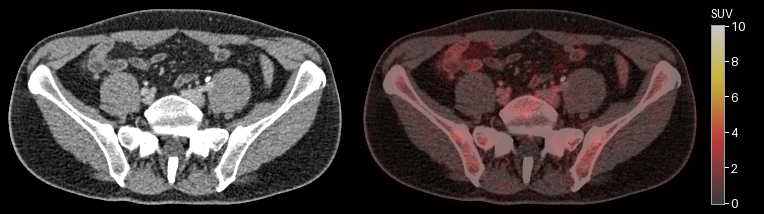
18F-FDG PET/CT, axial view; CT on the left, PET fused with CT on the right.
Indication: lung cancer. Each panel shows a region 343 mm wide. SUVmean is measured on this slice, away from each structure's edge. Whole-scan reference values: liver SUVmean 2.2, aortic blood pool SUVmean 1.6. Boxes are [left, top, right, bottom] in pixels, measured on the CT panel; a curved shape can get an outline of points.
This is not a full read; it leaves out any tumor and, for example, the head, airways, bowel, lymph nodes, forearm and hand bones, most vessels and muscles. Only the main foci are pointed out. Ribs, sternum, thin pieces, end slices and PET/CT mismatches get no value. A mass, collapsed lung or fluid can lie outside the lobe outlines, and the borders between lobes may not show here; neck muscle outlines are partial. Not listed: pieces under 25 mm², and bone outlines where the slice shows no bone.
Pelvis.
Left iliac artery: [201, 79, 212, 90]. The right iliac artery is at [141, 87, 152, 95]. Left iliac vein [181, 88, 206, 107]: SUVmean about 1.4, below the liver. The right iliac vein is at [142, 94, 154, 104]. The left deep back muscles are at [179, 162, 212, 192], SUVmean about 0.5. Right deep back muscles, [130, 158, 164, 191], SUVmean about 0.6. Right gluteus maximus at [93, 173, 104, 180]. Left gluteus medius, outline 312,93 317,95 318,101 308,129 274,160 254,171 242,171 242,161 256,141, SUVmean about 0.6. Right gluteus medius outline 38,98 55,105 86,131 100,148 103,166 93,166 59,143 42,117 36,104: SUVmean about 0.6. Left psoas [208, 70, 249, 112]: SUVmean about 0.7. The left iliacus is at outline 292,75 294,81 288,97 274,110 251,123 238,123 238,119 256,104 275,98, SUVmean about 0.6. Right psoas [101, 73, 138, 114]: SUVmean about 0.6. The right iliacus is at outline 61,85 81,101 97,108 103,120 91,117 73,106 65,98, SUVmean about 0.5. The left ilium is at outline 304,61 314,62 323,71 324,84 319,84 290,106 252,139 238,162 234,180 218,191 215,168 227,149 230,135 236,127 247,127 274,113 289,97, SUVmean about 1.5. Right ilium, outline 41,64 49,68 61,94 76,110 93,121 111,125 129,167 123,186 110,174 105,153 90,131 54,101 30,90 31,73, SUVmean about 1.4. The sacrum is at [118, 124, 227, 157] and [170, 161, 177, 172], SUVmean about 1.3. The vertebra is at [145, 96, 201, 120] and [147, 150, 154, 154] and [168, 158, 177, 175], SUVmean about 1.8.